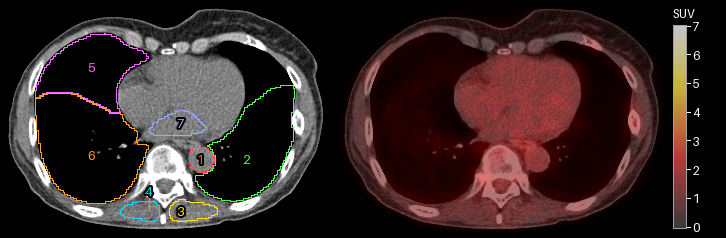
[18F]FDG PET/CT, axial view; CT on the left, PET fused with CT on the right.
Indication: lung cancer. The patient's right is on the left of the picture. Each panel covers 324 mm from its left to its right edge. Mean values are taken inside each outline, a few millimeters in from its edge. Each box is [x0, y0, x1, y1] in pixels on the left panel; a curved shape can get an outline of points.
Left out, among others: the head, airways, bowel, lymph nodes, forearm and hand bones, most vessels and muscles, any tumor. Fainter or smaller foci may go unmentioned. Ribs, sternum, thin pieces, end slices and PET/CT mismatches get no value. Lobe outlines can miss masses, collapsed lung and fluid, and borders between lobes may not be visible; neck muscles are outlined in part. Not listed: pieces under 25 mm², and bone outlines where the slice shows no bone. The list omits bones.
Thoracic level.
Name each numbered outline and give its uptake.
1: aorta, SUVmean 1.7
2: left lower lobe, SUVmean 0.5
3: left deep back muscles, SUVmean 1.1
4: right deep back muscles, SUVmean 1.1
5: right middle lobe, SUVmean 0.5
6: right lower lobe, SUVmean 0.7
7: left atrium, SUVmean 1.7
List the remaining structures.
Left upper lobe: [221, 42, 291, 106]; SUVmean 0.3
Myocardium: outline 224,58 236,61 245,73 246,103 231,127 212,133 207,128 228,118 237,106 240,85 231,67 217,67 199,89 175,98 204,68; SUVmean 1.5
Right atrium: [117, 70, 168, 124]; SUVmean 1.5
Left ventricle: [175, 67, 239, 127]; SUVmean 1.7
Right ventricle: [149, 56, 214, 98]; SUVmean 1.5